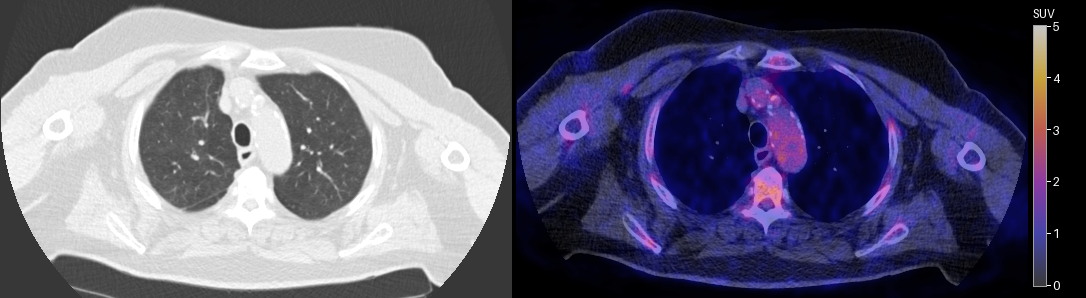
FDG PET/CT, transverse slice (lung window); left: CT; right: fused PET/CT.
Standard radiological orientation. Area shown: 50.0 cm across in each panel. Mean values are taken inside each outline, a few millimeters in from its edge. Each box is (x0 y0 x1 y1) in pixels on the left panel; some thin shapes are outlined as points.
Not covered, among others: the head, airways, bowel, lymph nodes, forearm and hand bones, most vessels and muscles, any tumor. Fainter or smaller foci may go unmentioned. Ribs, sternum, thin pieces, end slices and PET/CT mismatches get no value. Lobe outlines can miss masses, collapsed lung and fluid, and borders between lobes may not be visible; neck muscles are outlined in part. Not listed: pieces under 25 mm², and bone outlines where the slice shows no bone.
The slice passes through the chest.
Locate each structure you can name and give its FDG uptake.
Anatomy and uptake:
- Left lower lobe: (275 192 328 219)
- Right lower lobe: (203 197 220 208)
- Left upper lobe: (262 72 371 213); SUVmean 0.5
- Right upper lobe: (138 65 239 211); SUVmean 0.6
- Aorta: (252 109 290 171); SUVmean 1.9
- Left deep back muscles: (254 220 290 247); SUVmean 0.8
- Right deep back muscles: (206 219 245 245); SUVmean 0.8
- Left humerus: (441 142 469 170); SUVmean 1.1
- Right humerus: (43 110 72 139); SUVmean 1.3
- Left scapula: outline 382,223 388,224 391,228 391,233 384,240 368,244 347,255 340,254 356,247; SUVmean 1.4
- Right scapula: outline 111,213 144,247 143,251 138,251 114,233 107,222 107,217; SUVmean 1.3
- Sternum: (243 50 283 69)
- Vertebrae (parts of two levels): (241 168 263 179) and (223 177 276 233); SUVmean 1.7
- Right ribs: (201 52 213 57) and (131 108 142 162) and (135 180 160 208)
- Left ribs: (318 65 348 88) and (372 128 380 167) and (348 185 373 214) and (267 191 272 201)